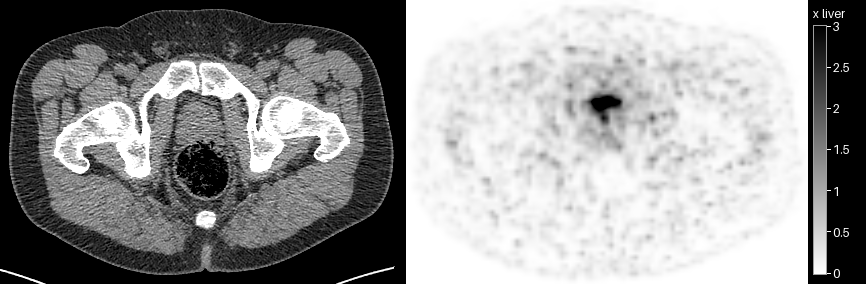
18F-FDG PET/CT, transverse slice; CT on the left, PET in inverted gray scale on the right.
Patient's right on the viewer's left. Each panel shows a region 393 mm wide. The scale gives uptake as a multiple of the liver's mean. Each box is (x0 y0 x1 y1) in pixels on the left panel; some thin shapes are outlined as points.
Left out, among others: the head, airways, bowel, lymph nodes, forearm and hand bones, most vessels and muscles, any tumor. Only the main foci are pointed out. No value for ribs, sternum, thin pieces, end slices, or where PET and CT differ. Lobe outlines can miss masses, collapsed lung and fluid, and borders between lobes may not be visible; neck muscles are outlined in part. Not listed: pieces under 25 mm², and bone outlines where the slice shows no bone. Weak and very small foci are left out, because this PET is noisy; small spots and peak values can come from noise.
Pelvis.
Left femoral artery: (270 60 279 69). The right femoral artery is at (115 64 125 73). Left femoral vein at (256 62 269 76). Right femoral vein: (124 64 137 76). Left gluteus maximus (226 157 354 246): mean uptake 0.2 times the liver's. The right gluteus maximus is at (49 170 183 250), mean uptake 0.2 times the liver's. Left iliopsoas (278 67 317 99): mean uptake 0.4 times the liver's. Right iliopsoas, (82 71 117 99), mean uptake 0.4 times the liver's. Left acetabulum, ischium and pubic bone outline 203,62 225,65 258,100 255,124 258,127 263,125 282,137 282,150 268,169 262,172 250,169 246,97 238,92 231,98 219,98 203,91 199,73 199,65: mean uptake 0.6 times the liver's. Right acetabulum, ischium and pubic bone outline 179,60 194,64 197,86 172,98 164,98 155,92 146,102 149,173 140,178 130,176 124,170 124,160 116,144 133,131 138,133 143,129 139,102 158,83 170,64: mean uptake 0.6 times the liver's. The coccyx or lowest sacrum is at (196 211 215 227). Left femur, (261 95 349 161), mean uptake 0.2 times the liver's. The right femur is at (54 101 134 172), mean uptake 0.1 times the liver's.
There is also increased uptake at (182 95 215 121) (peak above 3 times the liver's mean, the top of the scale).